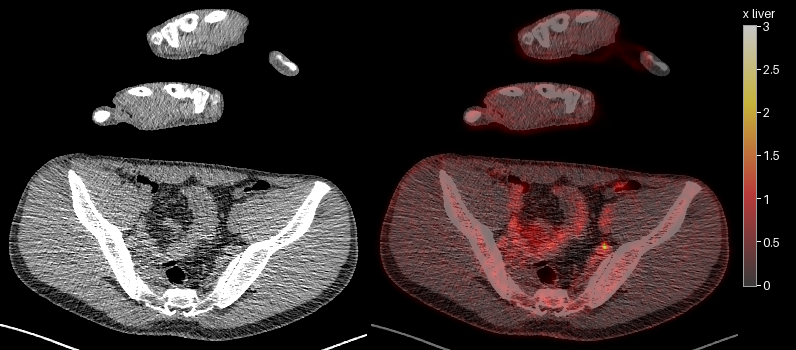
FDG PET/CT, axial slice; CT on the left, PET fused with CT on the right.
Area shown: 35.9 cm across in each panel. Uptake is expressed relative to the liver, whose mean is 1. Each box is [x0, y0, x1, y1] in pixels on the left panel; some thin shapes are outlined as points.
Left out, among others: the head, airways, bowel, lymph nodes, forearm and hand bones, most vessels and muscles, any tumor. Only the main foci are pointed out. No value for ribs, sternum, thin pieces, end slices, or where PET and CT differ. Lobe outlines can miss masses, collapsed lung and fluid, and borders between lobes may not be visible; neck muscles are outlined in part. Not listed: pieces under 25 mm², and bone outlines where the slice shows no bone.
Pelvic level.
| Structure | Location | Uptake |
|---|---|---|
| left iliac artery | [231, 204, 236, 212] | - |
| right iliac artery | [139, 189, 146, 197] | - |
| left iliac vein | [228, 213, 238, 231] | - |
| right iliac vein | [139, 197, 149, 211] | - |
| left gluteus maximus | outline 321,274 329,274 329,282 307,299 238,325 222,323 225,314 259,292 | mean uptake 0.2 times the liver's |
| right gluteus maximus | outline 28,254 58,258 89,272 129,298 141,311 141,319 138,322 117,319 48,282 29,265 | mean uptake 0.2 times the liver's |
| left gluteus medius | [270, 209, 347, 280] | mean uptake 0.3 times the liver's |
| right gluteus medius | [22, 178, 105, 270] | mean uptake 0.2 times the liver's |
| left gluteus minimus | outline 324,195 332,201 332,212 323,233 300,248 282,251 308,228 | mean uptake 0.2 times the liver's |
| right gluteus minimus | outline 56,172 65,178 72,208 95,238 98,248 77,236 60,217 54,205 51,183 | mean uptake 0.2 times the liver's |
| left iliopsoas | [234, 181, 312, 240] | mean uptake 0.2 times the liver's |
| right iliopsoas | [76, 163, 139, 225] | mean uptake 0.2 times the liver's |
| left ilium | outline 317,181 329,188 319,199 307,228 296,239 277,249 247,288 234,301 223,306 225,285 245,250 275,233 310,198 | mean uptake 0.5 times the liver's |
| right ilium | outline 71,170 81,179 95,206 121,233 135,273 136,285 131,293 123,289 97,238 77,215 68,177 | mean uptake 0.5 times the liver's |
| sacrum | outline 236,258 225,281 221,304 202,313 186,316 183,308 174,306 175,312 169,315 137,297 137,281 140,279 160,297 173,289 192,291 198,299 204,300 | mean uptake 0.6 times the liver's |